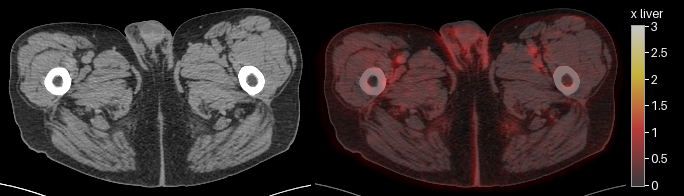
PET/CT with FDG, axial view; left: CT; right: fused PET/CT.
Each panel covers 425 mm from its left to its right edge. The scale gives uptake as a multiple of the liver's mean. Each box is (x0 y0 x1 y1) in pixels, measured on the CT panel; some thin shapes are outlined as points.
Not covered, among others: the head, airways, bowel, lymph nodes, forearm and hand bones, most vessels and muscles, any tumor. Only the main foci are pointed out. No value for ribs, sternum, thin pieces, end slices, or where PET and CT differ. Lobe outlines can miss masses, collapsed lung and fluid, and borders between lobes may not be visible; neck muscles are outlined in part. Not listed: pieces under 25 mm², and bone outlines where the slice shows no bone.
Upper thighs.
Anatomy and uptake:
- Left gluteus maximus: (191 111 269 170); about 0.2 x liver
- Right gluteus maximus: (49 113 132 169); about 0.2 x liver
- Left femur: (238 65 264 95); about 0.3 x liver
- Right femur: (44 67 70 95); about 0.3 x liver